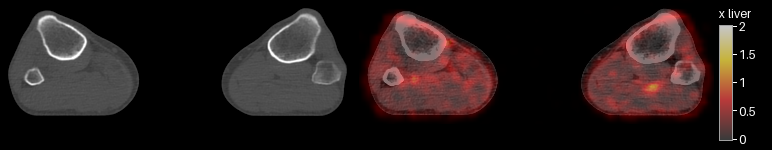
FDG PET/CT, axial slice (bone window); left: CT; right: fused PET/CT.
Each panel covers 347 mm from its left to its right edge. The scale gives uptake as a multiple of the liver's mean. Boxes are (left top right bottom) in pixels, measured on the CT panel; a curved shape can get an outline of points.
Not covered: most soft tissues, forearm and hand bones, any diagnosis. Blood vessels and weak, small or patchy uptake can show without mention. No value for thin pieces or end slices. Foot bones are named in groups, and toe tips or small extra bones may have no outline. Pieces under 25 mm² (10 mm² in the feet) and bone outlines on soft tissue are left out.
Lower legs.
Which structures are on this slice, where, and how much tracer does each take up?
Anatomy and uptake:
Left fibula: (312 62 340 84); mean uptake 0.2 times the liver's
Right fibula: (23 67 44 85); mean uptake 0.2 times the liver's
Left tibia: (267 13 321 64); mean uptake 0.2 times the liver's
Right tibia: (36 14 87 61); mean uptake 0.2 times the liver's